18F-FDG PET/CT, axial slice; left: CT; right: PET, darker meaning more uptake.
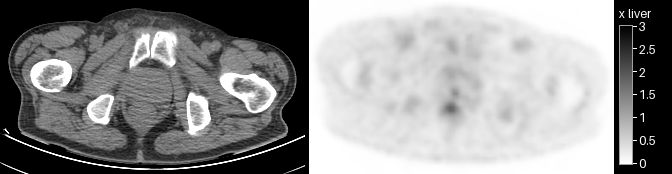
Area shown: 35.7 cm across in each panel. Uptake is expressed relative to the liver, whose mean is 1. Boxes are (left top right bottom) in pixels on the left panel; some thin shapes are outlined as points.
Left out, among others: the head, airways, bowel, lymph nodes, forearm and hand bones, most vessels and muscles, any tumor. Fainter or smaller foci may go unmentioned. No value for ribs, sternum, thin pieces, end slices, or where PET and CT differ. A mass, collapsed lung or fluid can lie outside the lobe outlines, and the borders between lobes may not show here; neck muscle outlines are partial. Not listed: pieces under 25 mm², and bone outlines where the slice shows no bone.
The slice passes through the pelvis.
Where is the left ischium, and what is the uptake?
At (187 93 209 135); mean uptake 0.6 times the liver's.
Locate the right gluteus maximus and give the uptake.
At (36 99 124 148); mean uptake 0.3 times the liver's.
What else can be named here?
Left femoral vein: (201 42 211 52)
Right iliopsoas: (61 47 82 62); mean uptake 0.4 times the liver's
Left iliopsoas: (221 48 247 68); mean uptake 0.3 times the liver's
Left femur: (219 71 275 112); mean uptake 0.3 times the liver's
Right ischium: (87 94 112 124); mean uptake 0.7 times the liver's
Left gluteus maximus: (156 118 265 153); mean uptake 0.3 times the liver's
Right pubic body: (129 32 149 67); mean uptake 0.8 times the liver's
Left pubic bone: (151 31 175 65); mean uptake 0.7 times the liver's
Left femoral artery: (212 41 220 50)
Right femur: (29 59 72 91); mean uptake 0.4 times the liver's